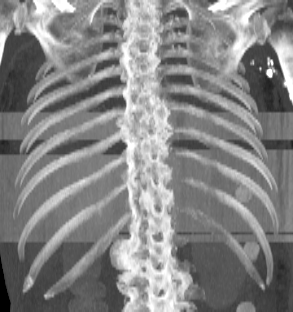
CT, coronal projection of the back half of the rib cage (maximum intensity).
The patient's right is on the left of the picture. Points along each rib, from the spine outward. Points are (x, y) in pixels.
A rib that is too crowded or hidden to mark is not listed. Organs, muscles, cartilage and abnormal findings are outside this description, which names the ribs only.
Right 2nd rib: (113, 6)
Right 3rd rib: (113, 19)
Right 4th rib: (112, 36)
Right 5th rib: (112, 53)
Right 6th rib: (112, 70) (94, 83) (72, 91)
Right 7th rib: (114, 91) (94, 101) (74, 110)
Right 8th rib: (116, 112) (96, 123) (75, 133)
Right 9th rib: (117, 136) (97, 150) (77, 158)
Right 10th rib: (118, 161) (99, 177) (79, 187)
Right 11th rib: (121, 187) (101, 205) (81, 217)
Right 12th rib: (123, 219) (103, 242) (83, 264)
Left 2nd rib: (171, 8)
Left 3rd rib: (171, 24)
Left 4th rib: (171, 38)
Left 5th rib: (170, 51)
Left 6th rib: (171, 69)
Left 7th rib: (172, 88) (193, 91) (215, 101)
Left 8th rib: (174, 106) (195, 111) (217, 122)
Left 9th rib: (175, 128) (196, 134) (218, 145)
Left 10th rib: (176, 151) (197, 158) (219, 169)
Left 11th rib: (178, 178) (199, 184) (221, 197)
Left 12th rib: (181, 208) (202, 218) (224, 234)